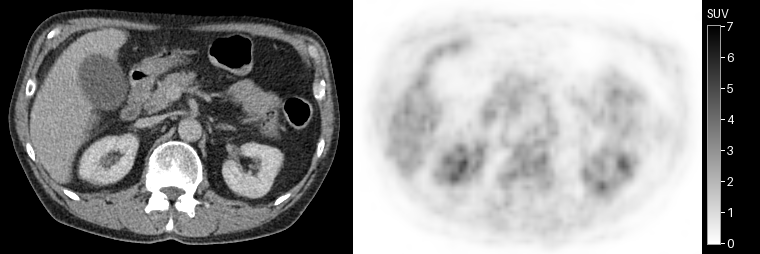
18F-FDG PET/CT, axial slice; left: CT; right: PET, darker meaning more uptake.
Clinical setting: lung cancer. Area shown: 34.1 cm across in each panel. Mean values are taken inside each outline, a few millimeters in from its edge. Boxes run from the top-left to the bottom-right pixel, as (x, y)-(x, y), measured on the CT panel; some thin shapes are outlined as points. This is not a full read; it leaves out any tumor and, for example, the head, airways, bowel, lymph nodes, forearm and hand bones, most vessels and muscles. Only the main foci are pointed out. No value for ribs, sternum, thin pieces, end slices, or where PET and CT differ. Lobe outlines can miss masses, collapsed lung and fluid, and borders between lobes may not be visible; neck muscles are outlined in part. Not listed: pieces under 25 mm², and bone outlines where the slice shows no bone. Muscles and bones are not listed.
Abdomen.
Left adrenal gland: (215, 123)-(234, 129). The gallbladder is at (78, 54)-(125, 108), SUVmean about 0.5. Left kidney (222, 143)-(282, 197): SUVmean about 2.6. The right kidney is at (78, 134)-(138, 183), SUVmean about 2.8. The liver is at (31, 29)-(127, 182), SUVmean about 1.9. The pancreas is at (143, 70)-(194, 111), SUVmean about 1.9. Stomach (139, 49)-(185, 76): SUVmean about 0.7. The aorta is at (179, 118)-(201, 140), SUVmean about 1.6. Inferior vena cava at (139, 117)-(159, 126). Portal and splenic vein: (166, 86)-(184, 99) and (188, 87)-(207, 99).
Increased uptake in or close to the left kidney lies at (267, 161)-(273, 167); peak SUV 4.4 in this picture. Increased uptake in or close to the right kidney lies at (99, 174)-(104, 179) and (105, 159)-(113, 173); brightest of these: peak SUV 5.1 in this picture.